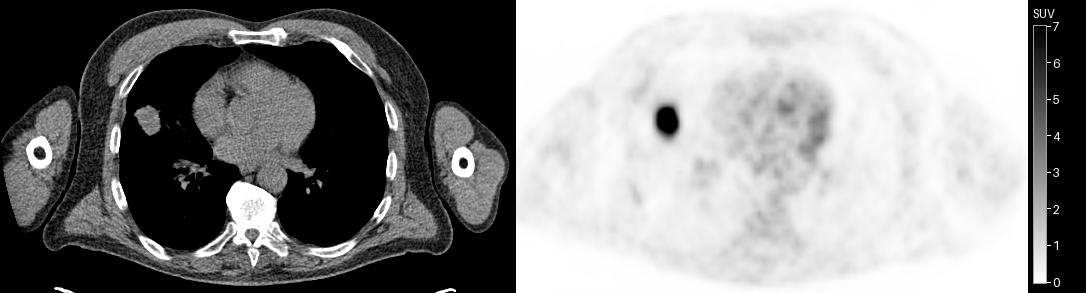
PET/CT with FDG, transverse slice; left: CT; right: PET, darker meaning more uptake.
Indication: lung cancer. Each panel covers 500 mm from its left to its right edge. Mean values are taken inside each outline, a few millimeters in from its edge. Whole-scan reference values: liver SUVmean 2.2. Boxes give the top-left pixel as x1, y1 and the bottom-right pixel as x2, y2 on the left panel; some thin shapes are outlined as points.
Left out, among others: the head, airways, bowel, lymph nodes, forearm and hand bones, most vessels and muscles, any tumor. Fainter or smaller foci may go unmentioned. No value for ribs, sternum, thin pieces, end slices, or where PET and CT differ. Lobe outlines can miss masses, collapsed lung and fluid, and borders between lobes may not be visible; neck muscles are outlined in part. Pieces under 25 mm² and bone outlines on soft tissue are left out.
Thoracic level.
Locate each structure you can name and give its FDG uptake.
| Structure | Location | Uptake |
|---|---|---|
| lower lobe of the left lung | x1=278 y1=151 x2=385 y2=246 | mean SUV 0.5, well below the liver |
| lower lobe of the right lung | x1=120 y1=144 x2=239 y2=249 | mean SUV 0.5, well below the liver |
| middle lobe of the right lung | x1=121 y1=50 x2=239 y2=155 | mean SUV 0.4, well below the liver |
| upper lobe of the left lung | x1=246 y1=42 x2=387 y2=163 | mean SUV 0.3, well below the liver |
| upper lobe of the right lung | x1=171 y1=45 x2=239 y2=55 | - |
| heart muscle | x1=263 y1=82 x2=319 y2=147 | mean SUV 2.5, similar to the liver |
| left atrium | x1=215 y1=125 x2=282 y2=163 | mean SUV 1.5, below the liver |
| right atrium | x1=192 y1=77 x2=227 y2=135 | mean SUV 1.2, below the liver |
| left ventricle | x1=257 y1=97 x2=305 y2=139 | mean SUV 2.0, similar to the liver |
| right ventricle | x1=232 y1=62 x2=293 y2=99 | mean SUV 1.3, below the liver |
| aorta | x1=257 y1=164 x2=287 y2=192 and x1=228 y1=100 x2=253 y2=127 | mean SUV 1.5, below the liver |
| left paraspinal muscles | x1=258 y1=250 x2=303 y2=269 | mean SUV 0.8 |
| right paraspinal muscles | x1=201 y1=250 x2=248 y2=269 | mean SUV 1.0 |
| left humerus | x1=452 y1=147 x2=474 y2=177 | mean SUV 0.4 |
| right humerus | x1=26 y1=136 x2=51 y2=168 | mean SUV 0.9 |
| sternum | x1=233 y1=29 x2=276 y2=44 | - |
| vertebrae (parts of two levels) | x1=226 y1=185 x2=287 y2=255 and x1=248 y1=248 x2=259 y2=264 | - |
| right ribs | x1=120 y1=67 x2=140 y2=96 and x1=111 y1=127 x2=119 y2=153 and x1=112 y1=180 x2=126 y2=209 and outline 231,222 234,232 218,251 208,255 195,255 197,251 219,238 and x1=141 y1=237 x2=171 y2=260 | - |
| left ribs | x1=341 y1=45 x2=371 y2=75 and x1=386 y1=104 x2=396 y2=129 and x1=386 y1=153 x2=396 y2=179 and x1=372 y1=197 x2=390 y2=223 and x1=270 y1=223 x2=284 y2=240 and x1=308 y1=242 x2=353 y2=256 | - |
There is a focus of increased uptake in the right lung field, in or next to the middle lobe of the right lung (peak above the display maximum of SUV 7), at x1=138 y1=104 x2=163 y2=139.